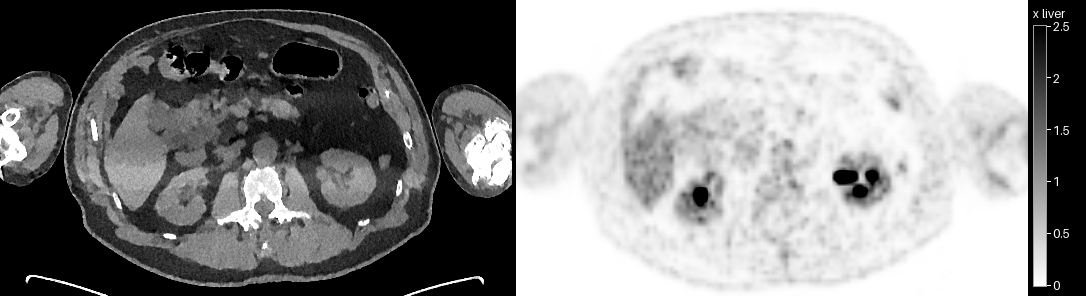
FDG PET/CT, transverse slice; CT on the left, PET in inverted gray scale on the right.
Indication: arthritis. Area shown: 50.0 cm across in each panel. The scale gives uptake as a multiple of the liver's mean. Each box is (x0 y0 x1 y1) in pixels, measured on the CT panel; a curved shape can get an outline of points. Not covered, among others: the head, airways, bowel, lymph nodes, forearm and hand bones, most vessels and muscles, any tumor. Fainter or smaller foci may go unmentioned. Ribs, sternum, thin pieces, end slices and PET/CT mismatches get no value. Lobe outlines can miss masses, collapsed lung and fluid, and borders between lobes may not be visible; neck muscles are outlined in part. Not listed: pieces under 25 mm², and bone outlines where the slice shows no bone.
Abdominal level.
| Structure | Location | Uptake |
|---|---|---|
| gallbladder | (146 101 171 129) | about 0.4 x liver |
| left kidney | (321 149 375 206) | about 1.7 x liver |
| right kidney | (155 169 205 225) | - |
| liver | (106 95 165 208) | here 1.0 times the whole liver's mean |
| pancreas | (196 103 244 142) and (262 98 297 117) | about 0.5 x liver |
| stomach with its contents | (272 40 341 79) | about 0.1 x liver |
| aorta | (253 137 277 163) | about 0.7 x liver |
| IVC | (222 143 240 162) | - |
| left paraspinal muscles | (274 219 348 263) | about 0.2 x liver |
| right paraspinal muscles | (181 227 259 266) | about 0.2 x liver |
| left psoas muscle | (286 170 311 206) | about 0.2 x liver |
| right psoas muscle | (215 176 239 212) | about 0.2 x liver |
| left humerus | (468 134 511 180) | about 0.3 x liver |
| vertebra | (218 167 297 225) | about 0.6 x liver |
| right ribs | (91 116 97 141) and (114 195 120 209) and (164 233 176 238) | - |
| left ribs | (405 133 411 149) and (397 181 400 195) and (358 219 368 224) | - |
Increased uptake in or close to the left kidney lies at (317 170 341 184), (335 184 352 197) and (349 170 362 186); brightest of these: peak above the display maximum of 2.5 x liver. On PET there is increased uptake at (176 187 191 206), in or next to the right kidney (peak above the display maximum of 2.5 x liver).